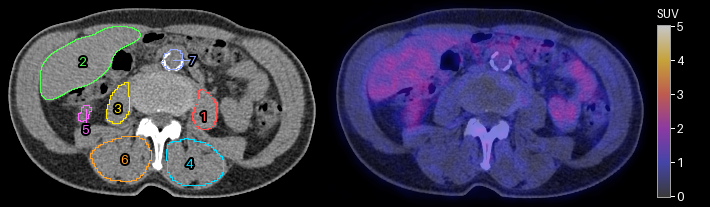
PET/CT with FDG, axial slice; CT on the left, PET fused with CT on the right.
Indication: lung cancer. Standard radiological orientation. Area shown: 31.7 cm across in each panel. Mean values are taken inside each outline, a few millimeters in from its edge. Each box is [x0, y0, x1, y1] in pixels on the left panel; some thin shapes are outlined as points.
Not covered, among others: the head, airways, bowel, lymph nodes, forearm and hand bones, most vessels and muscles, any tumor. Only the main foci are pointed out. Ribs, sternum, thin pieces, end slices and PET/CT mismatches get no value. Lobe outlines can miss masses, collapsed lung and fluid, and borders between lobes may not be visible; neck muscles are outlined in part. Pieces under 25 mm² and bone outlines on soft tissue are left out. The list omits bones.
Abdomen.
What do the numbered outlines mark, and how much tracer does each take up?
1: left psoas, SUVmean 0.7
2: liver, SUVmean 1.6
3: right psoas, SUVmean 0.8
4: left deep back muscles, SUVmean 0.6
5: right kidney
6: right deep back muscles, SUVmean 0.6
7: aorta, SUVmean 1.3, below the liver